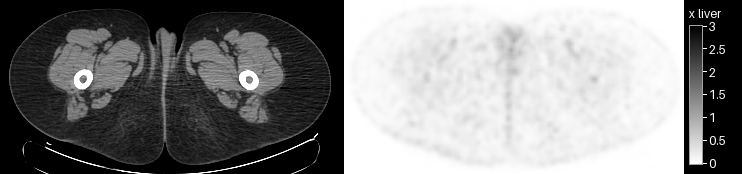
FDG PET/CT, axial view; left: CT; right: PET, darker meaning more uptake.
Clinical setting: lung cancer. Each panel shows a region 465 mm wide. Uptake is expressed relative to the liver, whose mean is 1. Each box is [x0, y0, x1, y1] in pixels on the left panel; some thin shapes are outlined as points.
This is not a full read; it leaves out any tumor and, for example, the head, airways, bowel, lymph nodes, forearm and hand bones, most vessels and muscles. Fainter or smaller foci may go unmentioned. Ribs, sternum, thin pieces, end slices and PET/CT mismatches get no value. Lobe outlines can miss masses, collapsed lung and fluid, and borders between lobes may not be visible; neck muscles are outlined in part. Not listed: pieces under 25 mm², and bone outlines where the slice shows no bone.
Upper thighs.
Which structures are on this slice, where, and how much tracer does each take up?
The left gluteus maximus is at [243, 99, 262, 120], mean uptake 0.2 times the liver's. Right gluteus maximus: [71, 102, 83, 115]. The left femur is at [239, 70, 258, 89], mean uptake 0.4 times the liver's. Right femur [74, 69, 92, 89]: mean uptake 0.4 times the liver's.